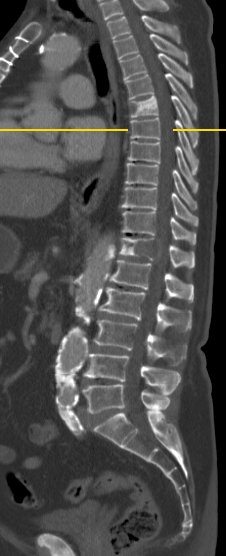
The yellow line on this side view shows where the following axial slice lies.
The line runs through the body of T7.
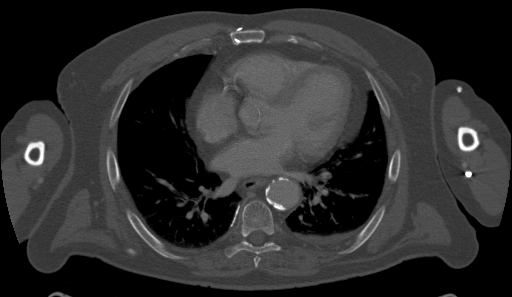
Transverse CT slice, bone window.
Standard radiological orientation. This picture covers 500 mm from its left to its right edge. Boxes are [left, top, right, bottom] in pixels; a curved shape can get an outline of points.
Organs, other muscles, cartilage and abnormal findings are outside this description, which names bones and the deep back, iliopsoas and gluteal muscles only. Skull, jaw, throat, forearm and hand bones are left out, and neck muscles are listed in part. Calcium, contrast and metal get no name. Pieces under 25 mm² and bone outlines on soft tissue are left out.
Part of T6 at [254, 257, 259, 266]. The T7 vertebra is at [241, 201, 273, 236] and [224, 241, 280, 257]. Left rib 5 at [366, 70, 390, 115]. Left rib 6: [389, 150, 399, 180]. Left rib 7 at outline 383,206 384,206 384,212 382,213 382,217 380,218 379,223 377,224 376,228 375,228 373,230 373,232 371,233 370,236 369,236 367,238 367,239 366,239 364,241 364,242 361,243 360,245 357,247 357,248 355,248 353,250 353,251 351,251 350,252 340,252 344,252 345,250 347,250 349,248 349,247 353,246 354,244 357,242 357,240 358,239 358,235 360,234 361,230 364,229 365,227 368,225 369,221 370,221 372,219 372,216 373,216 375,214 375,213 376,213 378,211 378,210 379,210 381,208 381,207. Right rib 5 at [109, 80, 131, 126]. Right rib 6: [107, 150, 119, 189]. Right rib 7 at outline 127,210 139,218 166,252 180,257 174,259 155,251 132,226 127,217. The sternum is at [232, 28, 264, 44]. Left humerus at [457, 126, 479, 152]. Right humerus at [24, 140, 44, 166]. Right scapula: [127, 248, 135, 255]. Left paraspinal muscles: [263, 253, 310, 269]. Right paraspinal muscles: [208, 252, 251, 271].